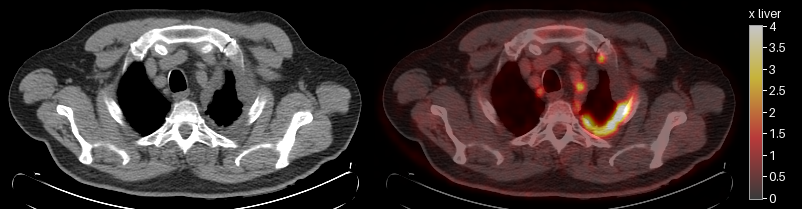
18F-FDG PET/CT, transverse slice; CT on the left, PET fused with CT on the right.
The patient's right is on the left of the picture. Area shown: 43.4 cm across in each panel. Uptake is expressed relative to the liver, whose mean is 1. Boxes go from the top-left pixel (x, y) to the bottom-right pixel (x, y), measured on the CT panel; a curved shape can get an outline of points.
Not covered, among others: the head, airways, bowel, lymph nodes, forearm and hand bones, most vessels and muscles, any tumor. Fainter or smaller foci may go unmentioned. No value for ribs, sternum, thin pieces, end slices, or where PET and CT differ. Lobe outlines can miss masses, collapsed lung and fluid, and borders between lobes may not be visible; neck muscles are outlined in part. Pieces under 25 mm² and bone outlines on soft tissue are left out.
The slice passes through the thoracic inlet.
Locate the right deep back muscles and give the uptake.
At (153, 142) to (179, 165); mean uptake 0.4 times the liver's.
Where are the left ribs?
At (223, 40) to (239, 60) and (248, 99) to (263, 123) and outline (201, 120) (207, 128) (229, 140) (234, 145) (223, 146) (218, 144) (212, 135) (202, 129) (200, 125).
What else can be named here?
Left scapula: outline (305, 109) (310, 111) (311, 120) (296, 130) (294, 145) (286, 165) (277, 166) (280, 152) (275, 147) (250, 150) (236, 162) (237, 157) (249, 147) (263, 142) (274, 143) (282, 136) (293, 113); mean uptake 0.4 times the liver's
Left clavicle: (201, 43) to (213, 52)
Left deep back muscles: (189, 144) to (215, 168); mean uptake 0.4 times the liver's
Right clavicle: (153, 43) to (167, 54)
Vertebrae (parts of two levels): (170, 101) to (200, 122) and outline (175, 124) (178, 125) (177, 132) (183, 140) (191, 135) (195, 125) (199, 132) (212, 140) (214, 146) (194, 141) (184, 150) (174, 139) (157, 146) (159, 138); mean uptake 0.7 times the liver's
Right scapula: outline (59, 105) (67, 106) (73, 111) (79, 132) (87, 141) (113, 144) (126, 152) (127, 161) (123, 161) (118, 152) (93, 147) (89, 150) (90, 161) (81, 161) (80, 143) (73, 133) (70, 120) (57, 111)
Sternum: (156, 25) to (209, 43)
Right ribs: outline (132, 44) (143, 56) (140, 60) (134, 57) (127, 69) (123, 70) and (107, 101) to (122, 124) and outline (169, 118) (171, 121) (169, 126) (165, 131) (159, 134) (153, 142) (148, 144) (138, 142) (142, 138) (158, 131) (165, 125)
Right upper lobe: (119, 62) to (169, 134); mean uptake 0.3 times the liver's
An area of increased uptake lies in the chest, left of the midline, next to a left rib, covering (206, 94) to (260, 137); peak above 4 times the liver's mean, the top of the scale. There is a focus of increased uptake in the lower neck or upper chest, left of the midline, next to a left rib (peak uptake 2.7 times the liver's mean), at (223, 55) to (230, 62). There is a focus of increased uptake in the lower neck or upper chest, left of the midline (peak uptake 2.7 times the liver's mean), at (201, 80) to (210, 92). Focal uptake in the chest, right of the midline, next to the right upper lobe, at (163, 87) to (169, 95): peak uptake 1.9 times the liver's mean. There is a focus of increased uptake in the lower neck or upper chest, left of the midline, next to the spine (peak uptake 1.9 times the liver's mean), at (200, 101) to (205, 113).